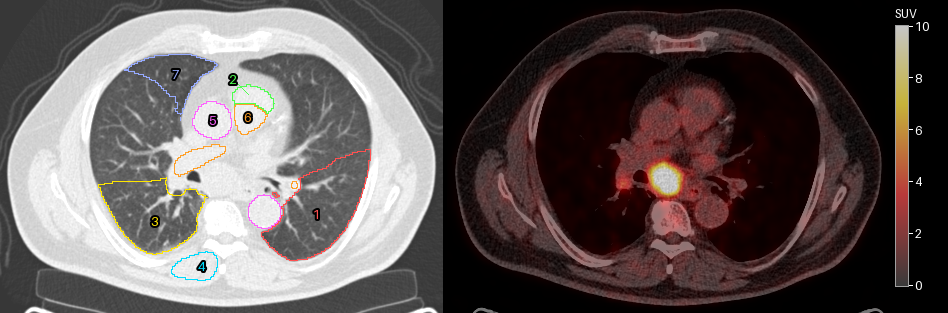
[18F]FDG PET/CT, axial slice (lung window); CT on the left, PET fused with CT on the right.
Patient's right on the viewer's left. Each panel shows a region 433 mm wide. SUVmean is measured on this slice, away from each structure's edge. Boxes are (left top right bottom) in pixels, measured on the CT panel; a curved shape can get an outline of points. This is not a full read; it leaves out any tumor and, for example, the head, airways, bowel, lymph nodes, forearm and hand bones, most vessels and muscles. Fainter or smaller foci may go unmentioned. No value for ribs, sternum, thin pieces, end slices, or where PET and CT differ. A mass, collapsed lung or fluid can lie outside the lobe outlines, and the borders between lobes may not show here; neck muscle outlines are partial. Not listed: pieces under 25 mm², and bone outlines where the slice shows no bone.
Thoracic level.
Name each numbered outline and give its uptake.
1: left lower lobe, SUVmean 0.5
2: right ventricular outflow tract at its junction with the pulmonary artery, SUVmean 1.5
3: right lower lobe, SUVmean 0.6
4: right deep back muscles, SUVmean 1.1
5: aorta, SUVmean 1.5
6: pulmonary artery, SUVmean 1.6
7: right upper lobe, SUVmean 0.3
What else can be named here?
Right middle lobe: (89 71 182 183); SUVmean 0.5
Left upper lobe: (240 54 371 177); SUVmean 0.4
Left deep back muscles: (229 254 273 282); SUVmean 0.8
Left scapula: (385 187 398 209)
Right scapula: (51 174 85 224)
Sternum: (210 35 256 51)
Vertebrae (parts of two levels): (206 201 242 236) and (203 240 247 257) and (220 265 225 273); SUVmean 1.9
Right ribs: (81 89 99 142) and outline 95,208 132,251 151,260 165,260 164,264 144,267 120,253 104,233
Left ribs: (347 73 370 105) and outline 375,161 376,177 370,199 344,247 319,267 300,270 321,265 340,247 348,234
A focus of increased uptake lies in the chest, near the midline, next to the pulmonary artery and the spine, at (199 160 237 202); peak above SUV 10, the top of the scale. A focus of increased uptake lies in the chest, right of the midline, next to the right lower lobe, at (171 178 181 189); peak SUV 4.3 in this picture.